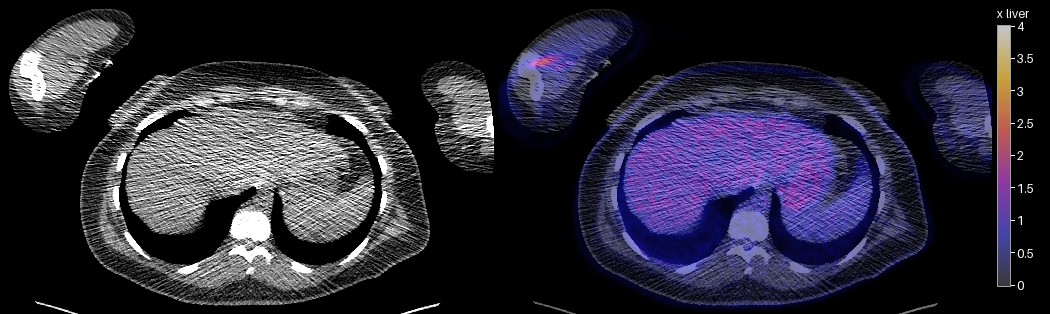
[18F]FDG PET/CT, transverse slice; left: CT; right: fused PET/CT.
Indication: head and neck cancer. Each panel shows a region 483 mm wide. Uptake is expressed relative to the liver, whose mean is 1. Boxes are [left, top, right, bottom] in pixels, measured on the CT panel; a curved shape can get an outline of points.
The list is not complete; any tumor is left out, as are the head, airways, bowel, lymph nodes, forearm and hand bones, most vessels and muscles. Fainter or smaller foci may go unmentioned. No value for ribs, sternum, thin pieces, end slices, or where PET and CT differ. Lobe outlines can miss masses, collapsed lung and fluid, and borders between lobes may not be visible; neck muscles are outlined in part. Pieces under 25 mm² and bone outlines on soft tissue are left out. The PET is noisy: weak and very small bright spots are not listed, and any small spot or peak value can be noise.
Lower chest and upper abdomen.
| Structure | Location | Uptake |
|---|---|---|
| liver | [126, 110, 334, 229] | mean uptake on this slice 1.1 times the whole liver's mean |
| left lower lobe | outline 353,133 359,133 363,138 379,170 379,202 374,217 359,245 343,257 322,265 298,263 286,257 272,237 270,215 274,193 279,195 282,204 286,229 298,239 307,243 328,243 354,229 369,211 373,187 363,153 341,137 | mean uptake 0.4 times the liver's |
| right lower lobe | outline 125,163 124,191 130,211 158,233 193,232 203,223 209,204 226,196 239,195 251,187 253,194 236,207 226,234 210,255 193,263 169,263 140,248 126,226 118,199 | mean uptake 0.5 times the liver's |
| right middle lobe | outline 181,110 185,110 191,117 181,117 167,128 158,129 135,143 138,135 146,127 | - |
| left upper lobe | [326, 117, 357, 137] | - |
| spleen | [287, 178, 369, 237] | mean uptake 0.8 times the liver's |
| stomach | [283, 150, 343, 206] | mean uptake 1.1 times the liver's |
| aorta | [252, 192, 271, 209] | mean uptake 0.9 times the liver's |
| inferior vena cava | [226, 178, 242, 189] | - |
| left deep back muscles | [254, 259, 301, 286] | mean uptake 0.3 times the liver's |
| right deep back muscles | [199, 256, 244, 284] | mean uptake 0.3 times the liver's |
| left humerus | [486, 116, 493, 137] | - |
| right humerus | [20, 53, 45, 100] | mean uptake 0.5 times the liver's |
| vertebra | [231, 213, 269, 240] and [230, 247, 270, 262] | - |
| right ribs | [136, 112, 163, 129] and [118, 154, 125, 170] and [114, 186, 118, 208] and [125, 232, 148, 258] and [180, 265, 197, 272] | - |
| left ribs | [343, 116, 366, 132] and [379, 157, 386, 173] and [380, 191, 385, 213] and [341, 238, 367, 263] and [291, 262, 310, 272] | - |